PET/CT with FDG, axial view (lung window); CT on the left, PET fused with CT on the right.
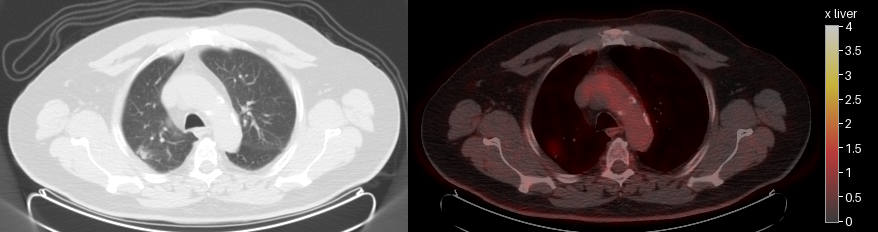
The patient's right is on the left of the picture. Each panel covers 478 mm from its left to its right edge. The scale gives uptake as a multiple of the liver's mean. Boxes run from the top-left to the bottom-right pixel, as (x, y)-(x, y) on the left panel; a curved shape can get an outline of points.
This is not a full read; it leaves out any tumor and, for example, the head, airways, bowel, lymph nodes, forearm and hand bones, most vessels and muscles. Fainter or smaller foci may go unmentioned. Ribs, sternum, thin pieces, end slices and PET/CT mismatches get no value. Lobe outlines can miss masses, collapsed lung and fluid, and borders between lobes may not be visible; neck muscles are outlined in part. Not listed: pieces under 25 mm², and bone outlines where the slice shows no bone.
Thoracic level.
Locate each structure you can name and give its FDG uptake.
[{"structure": "left lower lobe", "location": "(225, 144)-(281, 171)", "uptake": "mean uptake 0.2 times the liver's"}, {"structure": "left upper lobe", "location": "(199, 48)-(295, 150)", "uptake": "mean uptake 0.2 times the liver's"}, {"structure": "right upper lobe", "location": "(120, 54)-(196, 173)", "uptake": "mean uptake 0.2 times the liver's"}, {"structure": "aorta", "location": "(179, 74)-(241, 150)", "uptake": "mean uptake 0.7 times the liver's"}, {"structure": "left deep back muscles", "location": "(213, 176)-(240, 195)", "uptake": "mean uptake 0.3 times the liver's"}, {"structure": "right deep back muscles", "location": "(175, 178)-(204, 196)", "uptake": "mean uptake 0.3 times the liver's"}, {"structure": "left scapula", "location": "outline (327, 129) (340, 131) (326, 141) (322, 154) (310, 166) (307, 172) (310, 182) (304, 185) (293, 180) (277, 184) (279, 177) (298, 175) (318, 156) (324, 146)"}, {"structure": "right scapula", "location": "outline (82, 137) (87, 140) (90, 154) (98, 165) (116, 176) (136, 176) (142, 186) (134, 181) (125, 181) (119, 183) (114, 191) (109, 191) (108, 176) (91, 160) (84, 146) (73, 144) (71, 141)"}, {"structure": "sternum", "location": "(188, 29)-(215, 46)"}, {"structure": "vertebra", "location": "(190, 139)-(221, 184)", "uptake": "mean uptake 0.5 times the liver's"}, {"structure": "right ribs", "location": "(131, 53)-(157, 79) and (115, 127)-(127, 155) and (145, 174)-(165, 182)"}, {"structure": "left ribs", "location": "(292, 79)-(302, 120) and outline (292, 146) (294, 146) (294, 149) (285, 164) (275, 173) (268, 175)"}]